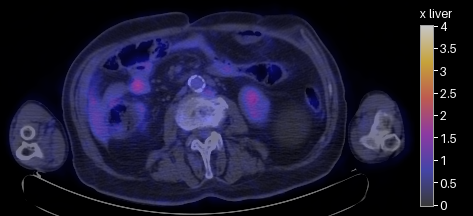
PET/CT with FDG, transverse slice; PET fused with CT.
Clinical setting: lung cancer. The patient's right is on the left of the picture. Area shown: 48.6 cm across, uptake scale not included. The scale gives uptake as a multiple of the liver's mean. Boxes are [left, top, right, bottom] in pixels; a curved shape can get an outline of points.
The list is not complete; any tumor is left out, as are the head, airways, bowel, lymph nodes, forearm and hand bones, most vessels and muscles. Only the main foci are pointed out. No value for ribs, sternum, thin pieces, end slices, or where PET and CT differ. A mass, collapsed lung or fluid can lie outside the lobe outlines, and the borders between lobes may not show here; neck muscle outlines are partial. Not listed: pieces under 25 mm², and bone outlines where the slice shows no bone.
Abdomen.
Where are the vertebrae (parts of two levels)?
At [176, 98, 221, 129] and [211, 132, 223, 149] and outline 209,137 212,138 215,146 209,153 211,177 207,178 202,155 191,146 194,140 203,144.
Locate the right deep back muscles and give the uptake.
At [156, 152, 202, 185]; mean uptake 0.3 times the liver's.
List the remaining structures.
Left humerus: [361, 111, 393, 149]; mean uptake 0.2 times the liver's
Left deep back muscles: [213, 144, 258, 182]; mean uptake 0.3 times the liver's
Left kidney: [238, 86, 269, 123]; mean uptake 1.0 times the liver's
Right psoas: [164, 110, 175, 142]; mean uptake 0.3 times the liver's
Aorta: [188, 75, 205, 91]; mean uptake 0.8 times the liver's
Left psoas: [229, 103, 245, 132]; mean uptake 0.3 times the liver's